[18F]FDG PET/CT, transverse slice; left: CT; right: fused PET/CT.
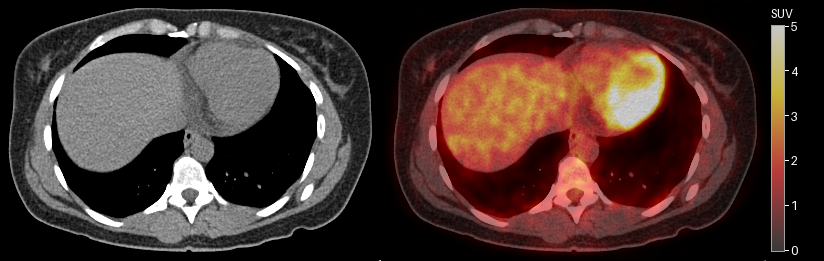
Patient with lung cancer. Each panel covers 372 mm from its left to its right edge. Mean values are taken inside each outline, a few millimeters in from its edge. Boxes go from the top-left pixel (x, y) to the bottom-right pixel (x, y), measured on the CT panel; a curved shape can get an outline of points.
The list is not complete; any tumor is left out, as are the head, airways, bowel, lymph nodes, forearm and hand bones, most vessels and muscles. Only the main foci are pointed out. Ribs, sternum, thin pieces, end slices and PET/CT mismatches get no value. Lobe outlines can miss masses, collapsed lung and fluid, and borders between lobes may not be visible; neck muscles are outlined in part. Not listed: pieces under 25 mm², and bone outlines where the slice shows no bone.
Lower chest and upper abdomen.
Liver (57, 54) to (179, 168): mean SUV 2.4. Lower lobe of the left lung (206, 102) to (316, 207): mean SUV 0.6. Lower lobe of the right lung, (52, 119) to (184, 216), mean SUV 0.7. Middle lobe of the right lung, (77, 34) to (185, 67), mean SUV 0.6. The upper lobe of the left lung is at (274, 56) to (314, 107), mean SUV 0.7. The heart muscle is at outline (257, 49) (270, 54) (278, 65) (278, 93) (267, 112) (254, 124) (236, 132) (225, 132) (209, 115) (208, 93) (234, 60), mean SUV 3.7. Left ventricle (223, 57) to (271, 116): mean SUV 4.0. Right ventricle (185, 43) to (248, 93): mean SUV 2.1. Aorta (191, 137) to (214, 161): mean SUV 1.7. IVC (157, 109) to (185, 132): mean SUV 1.7. Left paraspinal muscles, (195, 205) to (245, 235), mean SUV 0.8. Right paraspinal muscles (138, 210) to (187, 238): mean SUV 0.9. Left scapula: (302, 186) to (311, 198). Sternum: (173, 32) to (186, 36). The vertebrae (parts of two levels) are at (169, 157) to (211, 202) and (177, 197) to (211, 221), mean SUV 2.2. Right ribs: (89, 36) to (104, 50) and (49, 77) to (62, 102) and (45, 126) to (51, 150) and (55, 166) to (67, 190) and (143, 185) to (171, 213) and (88, 210) to (122, 225). Left ribs at (269, 46) to (299, 70) and (311, 83) to (321, 102) and (317, 116) to (324, 138) and (300, 154) to (313, 182) and (207, 183) to (227, 204) and (257, 197) to (287, 216).